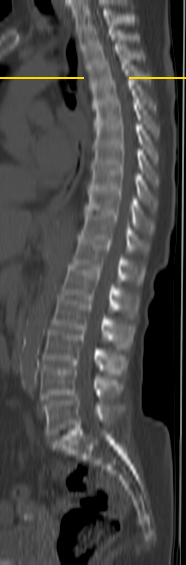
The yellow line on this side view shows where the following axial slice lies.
The line crosses the T4 vertebral body.
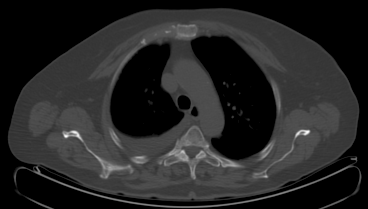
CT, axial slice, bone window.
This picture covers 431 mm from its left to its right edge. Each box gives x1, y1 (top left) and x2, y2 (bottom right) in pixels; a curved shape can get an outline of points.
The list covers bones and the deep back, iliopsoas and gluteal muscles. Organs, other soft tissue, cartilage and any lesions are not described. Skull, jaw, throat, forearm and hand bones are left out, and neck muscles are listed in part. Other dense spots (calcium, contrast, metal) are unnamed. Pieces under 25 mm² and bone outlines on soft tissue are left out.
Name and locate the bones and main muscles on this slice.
Labeled structures:
- T4 vertebra: x1=181 y1=126 x2=205 y2=146 and x1=179 y1=156 x2=203 y2=178
- Part of T5: x1=164 y1=150 x2=187 y2=165 and x1=195 y1=151 x2=219 y2=165
- Left 3rd rib: x1=271 y1=80 x2=280 y2=112
- Left 4th rib: x1=258 y1=140 x2=274 y2=160
- Left 5th rib: outline 204,147 209,148 220,157 238,163 241,166 223,166 216,158 211,157
- Right 2nd rib: x1=111 y1=42 x2=143 y2=87
- Right 3rd rib: x1=109 y1=129 x2=122 y2=148
- Right 4th rib: x1=132 y1=156 x2=147 y2=163
- Right 5th rib: x1=156 y1=141 x2=180 y2=163
- Sternum: x1=174 y1=24 x2=197 y2=39
- Left scapula: outline 300,129 307,129 309,132 295,138 291,151 267,169 266,177 255,177 255,173 264,170 291,148 294,136
- Right scapula: outline 72,129 79,132 93,152 117,164 129,164 131,170 113,170 107,177 102,177 100,163 84,144 77,137 63,136 63,131
- Left deep back muscles: x1=196 y1=163 x2=220 y2=179
- Right deep back muscles: x1=157 y1=163 x2=188 y2=178